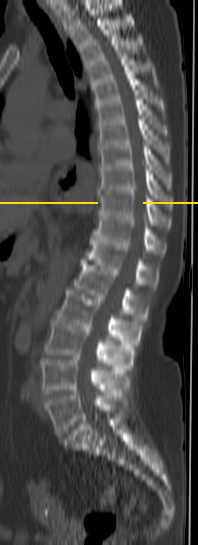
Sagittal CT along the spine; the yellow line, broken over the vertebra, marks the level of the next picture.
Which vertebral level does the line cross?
The line runs through the body of T10.
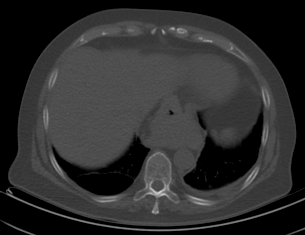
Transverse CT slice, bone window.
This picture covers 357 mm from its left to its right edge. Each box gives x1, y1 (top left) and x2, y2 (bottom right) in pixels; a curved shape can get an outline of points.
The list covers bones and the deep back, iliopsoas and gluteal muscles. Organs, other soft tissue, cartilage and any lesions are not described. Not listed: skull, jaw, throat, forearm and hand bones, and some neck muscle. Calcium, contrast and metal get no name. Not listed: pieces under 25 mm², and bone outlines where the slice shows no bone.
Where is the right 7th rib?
At x1=48 y1=69 x2=56 y2=88.
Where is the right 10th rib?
At x1=92 y1=195 x2=123 y2=202.
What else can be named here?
Left 6th rib: x1=228 y1=44 x2=248 y2=61
Left 7th rib: x1=262 y1=88 x2=269 y2=108
Left deep back muscles: x1=160 y1=199 x2=195 y2=213
T10 vertebra: x1=133 y1=152 x2=178 y2=202
Left 9th rib: x1=241 y1=166 x2=258 y2=190
Part of T9: x1=152 y1=201 x2=157 y2=213
Left 10th rib: x1=184 y1=195 x2=213 y2=205
Right deep back muscles: x1=122 y1=197 x2=152 y2=210
Right 6th rib: x1=74 y1=39 x2=82 y2=45
Right 9th rib: x1=50 y1=155 x2=65 y2=180
Right 8th rib: x1=43 y1=107 x2=47 y2=130
Left 8th rib: x1=262 y1=124 x2=267 y2=145